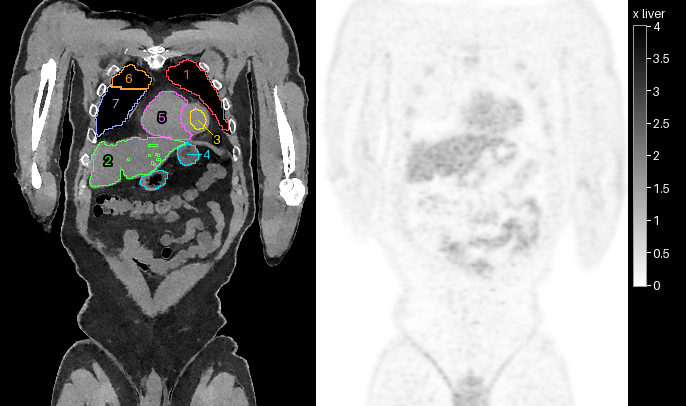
PET/CT with FDG, coronal slice; CT on the left, PET in inverted gray scale on the right.
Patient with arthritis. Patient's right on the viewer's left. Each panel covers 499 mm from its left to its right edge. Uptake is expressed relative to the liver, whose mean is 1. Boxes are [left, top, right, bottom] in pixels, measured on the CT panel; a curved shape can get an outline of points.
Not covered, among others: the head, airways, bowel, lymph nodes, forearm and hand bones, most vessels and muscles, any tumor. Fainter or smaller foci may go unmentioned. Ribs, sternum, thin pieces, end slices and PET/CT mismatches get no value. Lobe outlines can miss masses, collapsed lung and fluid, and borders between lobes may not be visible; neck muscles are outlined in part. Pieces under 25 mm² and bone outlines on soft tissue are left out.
The plane lies in the front part of the trunk.
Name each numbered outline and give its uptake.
1: left upper lobe, mean uptake 0.1 times the liver's
2: liver, here 1.0 times the whole liver's mean
3: left ventricle, mean uptake 0.7 times the liver's
4: stomach, mean uptake 0.5 times the liver's
5: right ventricle, mean uptake 0.7 times the liver's
6: right upper lobe, mean uptake 0.2 times the liver's
7: right middle lobe, mean uptake 0.1 times the liver's
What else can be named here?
Myocardium: [181, 102, 210, 134]
Left humerus: [274, 85, 295, 190]; mean uptake 0.2 times the liver's
Right humerus: outline 51,57 55,64 54,80 45,119 34,150 34,163 40,176 40,184 37,188 30,181 32,180 32,115 34,114 35,100 37,99 42,65; mean uptake 0.1 times the liver's
Sternum: [146, 45, 165, 68]
Right ribs: [108, 65, 118, 73] and [96, 84, 105, 94] and [89, 105, 96, 115] and [87, 129, 95, 143]
Left ribs: [199, 61, 208, 71] and [212, 80, 220, 89] and [222, 99, 229, 109] and [229, 119, 234, 131] and [233, 146, 239, 160]